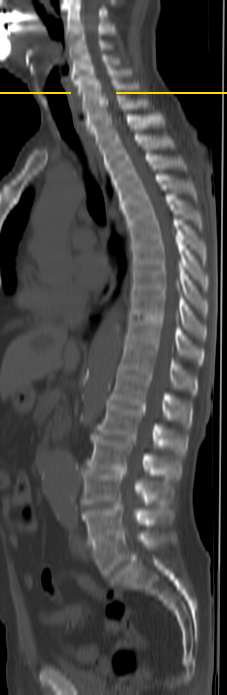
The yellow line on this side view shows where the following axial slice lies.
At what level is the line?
Level: C6.
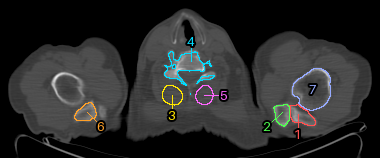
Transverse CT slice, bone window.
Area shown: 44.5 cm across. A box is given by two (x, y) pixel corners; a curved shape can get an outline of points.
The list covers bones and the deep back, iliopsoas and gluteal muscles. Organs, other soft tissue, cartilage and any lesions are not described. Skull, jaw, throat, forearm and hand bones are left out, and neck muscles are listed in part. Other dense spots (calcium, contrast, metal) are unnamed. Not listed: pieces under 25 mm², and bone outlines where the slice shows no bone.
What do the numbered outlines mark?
1: left scapula
2: left clavicle
3: right deep back muscles (part)
4: C6 vertebra
5: left deep back muscles (part)
6: right scapula
7: left humerus
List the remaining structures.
Part of C7: (203, 72)-(214, 75)
Right clavicle: (98, 106)-(104, 116)
Right humerus: (51, 71)-(84, 105)